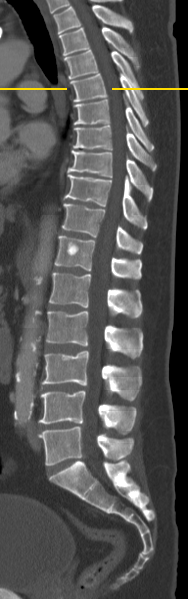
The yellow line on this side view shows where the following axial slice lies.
The slice is at T6.
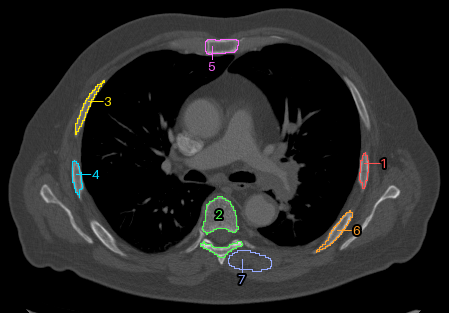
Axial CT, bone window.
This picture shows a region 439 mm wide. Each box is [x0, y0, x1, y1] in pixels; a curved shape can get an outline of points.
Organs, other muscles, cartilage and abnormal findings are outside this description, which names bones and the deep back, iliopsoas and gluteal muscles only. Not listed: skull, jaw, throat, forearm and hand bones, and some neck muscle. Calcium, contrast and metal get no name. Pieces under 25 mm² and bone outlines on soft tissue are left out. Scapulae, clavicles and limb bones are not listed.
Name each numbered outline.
1: left 5th rib
2: T6 vertebra
3: right 4th rib
4: right 5th rib
5: sternum
6: left 6th rib
7: left deep back muscles
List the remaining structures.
Part of T5: [219, 258, 224, 263]
Left 4th rib: outline 343,76 358,90 367,113 368,126 366,126 360,115 353,93
Right 6th rib: outline 92,220 104,227 113,240 113,245 122,254 109,248 99,239 91,228
Right 7th rib: [184, 230, 201, 251]
Right deep back muscles: [174, 250, 216, 272]